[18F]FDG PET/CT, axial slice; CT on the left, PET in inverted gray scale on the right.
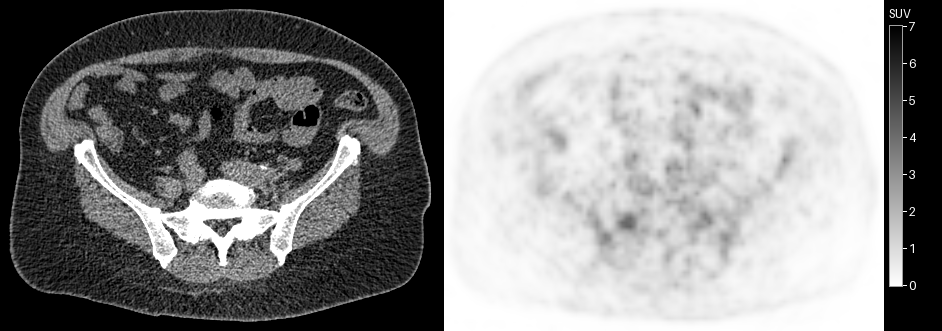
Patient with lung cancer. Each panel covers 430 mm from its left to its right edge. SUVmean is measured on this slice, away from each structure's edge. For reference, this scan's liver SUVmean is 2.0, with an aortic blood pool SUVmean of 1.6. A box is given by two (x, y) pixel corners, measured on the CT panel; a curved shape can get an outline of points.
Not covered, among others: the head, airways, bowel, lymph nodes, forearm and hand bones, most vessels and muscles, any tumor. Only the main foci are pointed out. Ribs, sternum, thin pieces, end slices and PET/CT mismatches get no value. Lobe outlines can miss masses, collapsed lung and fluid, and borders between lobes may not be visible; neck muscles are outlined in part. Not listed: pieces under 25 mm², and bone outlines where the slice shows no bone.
Pelvic level.
| Structure | Location | Uptake |
|---|---|---|
| left iliac artery | (239, 158)-(302, 174) | - |
| right iliac artery | (179, 149)-(194, 175) | SUVmean about 2.3, above the liver |
| left iliac vein | (221, 162)-(266, 188) | SUVmean about 1.9, similar to the liver |
| right iliac vein | (185, 172)-(200, 190) | SUVmean about 2.0, similar to the liver |
| left deep back muscles | (229, 245)-(271, 280) | SUVmean about 1.0 |
| right deep back muscles | (176, 245)-(218, 281) | SUVmean about 1.0 |
| left gluteus medius | (296, 167)-(359, 244) | SUVmean about 0.7 |
| right gluteus medius | (74, 170)-(150, 247) | SUVmean about 0.8 |
| left iliopsoas | outline (333, 153) (332, 163) (321, 178) (293, 200) (280, 200) (269, 187) (269, 174) (282, 174) (289, 187) (296, 187) (312, 176) | SUVmean about 1.3 |
| right iliopsoas | (109, 171)-(179, 204) | SUVmean about 1.2 |
| left ilium | outline (343, 134) (355, 137) (359, 142) (356, 163) (305, 205) (293, 228) (290, 250) (279, 264) (269, 248) (280, 208) (312, 190) (322, 180) (336, 158) | SUVmean about 1.9 |
| right ilium | outline (83, 139) (93, 141) (99, 164) (115, 184) (142, 204) (158, 208) (162, 226) (176, 248) (168, 266) (163, 267) (154, 257) (151, 238) (139, 214) (95, 180) (79, 163) (74, 147) | SUVmean about 1.8 |
| sacrum | (160, 199)-(278, 261) | SUVmean about 2.5 |
| vertebra | (206, 181)-(247, 201) | - |